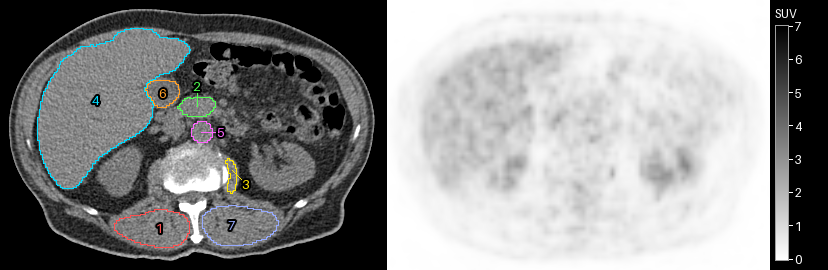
18F-FDG PET/CT, axial slice; CT on the left, PET in inverted gray scale on the right.
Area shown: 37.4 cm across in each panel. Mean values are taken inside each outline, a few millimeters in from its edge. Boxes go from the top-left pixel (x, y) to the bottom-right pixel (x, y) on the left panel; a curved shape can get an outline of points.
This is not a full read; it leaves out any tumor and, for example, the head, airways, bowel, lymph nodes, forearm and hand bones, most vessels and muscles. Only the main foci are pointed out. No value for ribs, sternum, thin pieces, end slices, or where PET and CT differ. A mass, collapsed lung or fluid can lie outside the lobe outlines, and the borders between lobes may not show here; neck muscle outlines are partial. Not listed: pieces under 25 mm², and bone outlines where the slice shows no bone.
The slice passes through the abdomen.
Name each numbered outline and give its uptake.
1: right deep back muscles, SUVmean 0.5
2: pancreas, SUVmean 1.2
3: left psoas
4: liver, SUVmean 1.6
5: aorta, SUVmean 1.2
6: gallbladder, SUVmean 1.0
7: left deep back muscles, SUVmean 0.6
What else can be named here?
Left kidney: (250, 141) to (313, 190); SUVmean 2.1
Right kidney: (97, 146) to (141, 196); SUVmean 1.9
Inferior vena cava: (164, 120) to (184, 136); SUVmean 1.2
Right psoas: (148, 163) to (161, 196); SUVmean 0.5
Vertebrae (parts of two levels): (224, 168) to (227, 180) and outline (213, 172) (218, 177) (218, 187) (213, 190) (190, 188) (176, 193) (165, 187) (167, 181) (177, 188) (190, 183) (191, 185) (206, 183) and outline (199, 201) (204, 201) (206, 205) (198, 212) (196, 218) (196, 228) (201, 237) (198, 242) (194, 242) (191, 237) (194, 234) (194, 228) (190, 215) (186, 211) (180, 210) (179, 205) (187, 203) (193, 206)
Right rib: (83, 208) to (96, 213)
Left rib: (296, 200) to (306, 207)